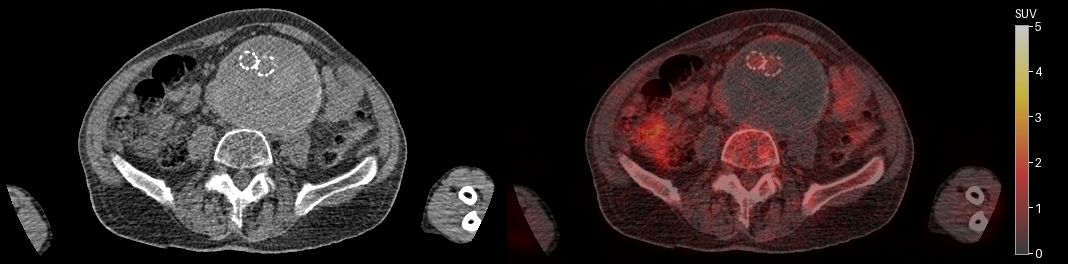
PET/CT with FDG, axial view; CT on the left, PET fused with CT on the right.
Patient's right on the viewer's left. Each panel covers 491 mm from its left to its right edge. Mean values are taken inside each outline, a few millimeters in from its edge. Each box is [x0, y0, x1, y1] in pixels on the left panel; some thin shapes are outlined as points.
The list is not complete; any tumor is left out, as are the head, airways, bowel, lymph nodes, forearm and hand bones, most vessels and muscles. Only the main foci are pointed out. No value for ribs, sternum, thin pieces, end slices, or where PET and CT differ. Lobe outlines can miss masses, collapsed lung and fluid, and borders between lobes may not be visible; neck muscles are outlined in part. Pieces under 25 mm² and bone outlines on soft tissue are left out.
Level of the iliac crests.
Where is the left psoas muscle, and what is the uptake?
At [283, 133, 308, 166]; mean SUV 0.3.
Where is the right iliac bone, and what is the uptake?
Outline 113,153 136,170 163,182 171,191 172,203 161,203 145,190 133,186 113,164; mean SUV 0.8.
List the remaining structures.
Left gluteus medius: [329, 193, 355, 204]
Right paraspinal muscles: [176, 188, 229, 236]; mean SUV 0.5
Vertebrae (parts of two levels): [215, 130, 271, 167] and [212, 176, 268, 224] and [206, 176, 218, 189] and [266, 177, 272, 186]; mean SUV 1.2
Left paraspinal muscles: [247, 193, 292, 240]; mean SUV 0.5
Left iliac bone: outline 367,156 375,156 377,164 377,170 368,183 333,192 305,215 296,213 296,197 303,187 325,184 349,173; mean SUV 0.9
Right psoas muscle: [187, 125, 214, 161]; mean SUV 0.4